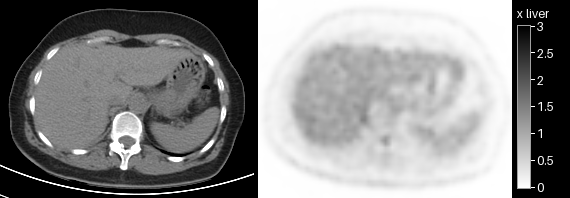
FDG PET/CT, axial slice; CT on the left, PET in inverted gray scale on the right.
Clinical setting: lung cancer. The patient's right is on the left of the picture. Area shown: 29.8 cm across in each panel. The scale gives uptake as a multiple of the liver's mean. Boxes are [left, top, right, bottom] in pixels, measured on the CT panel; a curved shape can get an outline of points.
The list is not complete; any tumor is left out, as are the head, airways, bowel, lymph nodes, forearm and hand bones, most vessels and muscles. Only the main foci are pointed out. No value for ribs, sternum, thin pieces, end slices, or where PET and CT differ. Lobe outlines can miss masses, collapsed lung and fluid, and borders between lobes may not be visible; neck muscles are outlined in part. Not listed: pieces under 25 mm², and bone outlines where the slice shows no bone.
Abdominal level.
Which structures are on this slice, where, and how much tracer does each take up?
Liver [35, 45, 192, 147]: here 1.0 times the whole liver's mean. Spleen [151, 107, 219, 153]: mean uptake 0.8 times the liver's. The stomach is at [152, 55, 205, 116], mean uptake 0.7 times the liver's. Aorta at [129, 94, 148, 113]. The inferior vena cava is at [110, 99, 116, 104]. The left deep back muscles are at [129, 151, 172, 173], mean uptake 0.4 times the liver's. Right deep back muscles, [74, 149, 119, 168], mean uptake 0.4 times the liver's. The vertebrae (parts of two levels) are at [110, 112, 141, 149] and outline 112,147 119,147 123,150 137,149 138,151 130,155 126,162 126,168 123,169 120,167 122,158 117,152 111,150. The right ribs are at [47, 49, 57, 58] and [34, 70, 40, 83] and [30, 97, 33, 113] and [39, 132, 50, 145] and [73, 150, 86, 153]. Left ribs: [204, 55, 212, 65] and [218, 79, 223, 90] and [221, 107, 225, 121] and [201, 140, 213, 152] and [168, 157, 183, 161].